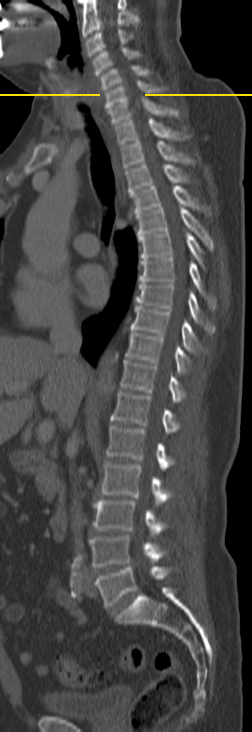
The yellow line on this side view shows where the following axial slice lies.
The line runs through the body of C6.
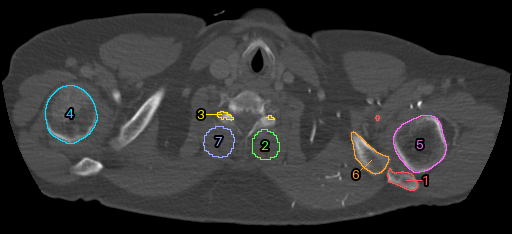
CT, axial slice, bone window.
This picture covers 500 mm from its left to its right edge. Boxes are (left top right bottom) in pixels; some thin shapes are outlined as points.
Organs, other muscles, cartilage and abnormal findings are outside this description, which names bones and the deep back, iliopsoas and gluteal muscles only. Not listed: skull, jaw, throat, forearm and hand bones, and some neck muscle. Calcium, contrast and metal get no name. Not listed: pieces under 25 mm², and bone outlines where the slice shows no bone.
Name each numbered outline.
1: left scapula
2: left deep back muscles (part)
3: C7 vertebra
4: right humerus
5: left humerus
6: left clavicle
7: right deep back muscles (part)
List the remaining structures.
C6 vertebra: outline 244,91 253,92 263,100 270,100 268,104 263,105 265,109 263,114 267,115 265,117 268,120 274,120 273,125 255,128 245,138 245,142 244,138 252,126 264,115 253,111 231,110 230,100 218,105 221,94 233,98 and (218 118 233 125)
Right clavicle: outline 162,87 163,97 149,122 126,144 115,147 111,142 121,126
Right scapula: (73 157 101 175) and (113 91 120 102)